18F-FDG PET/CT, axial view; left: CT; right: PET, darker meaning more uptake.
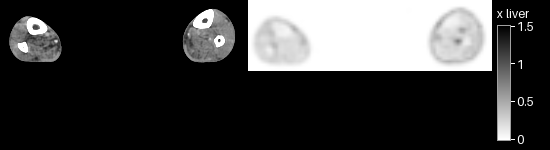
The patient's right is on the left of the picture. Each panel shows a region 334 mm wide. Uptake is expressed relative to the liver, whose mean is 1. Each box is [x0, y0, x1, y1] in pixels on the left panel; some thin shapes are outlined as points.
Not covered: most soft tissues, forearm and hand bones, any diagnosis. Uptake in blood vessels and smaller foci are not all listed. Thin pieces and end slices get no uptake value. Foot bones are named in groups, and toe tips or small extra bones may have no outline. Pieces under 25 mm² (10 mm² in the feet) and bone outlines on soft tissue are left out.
Lower legs.
The left fibula is at [214, 35, 224, 46]. Right fibula at [18, 42, 27, 52]. Left tibia, [193, 9, 213, 29], about 0.1 x liver. Right tibia [26, 17, 46, 34]: about 0.2 x liver.